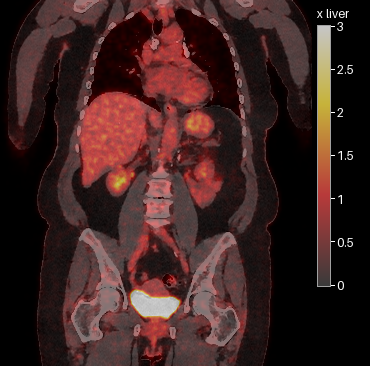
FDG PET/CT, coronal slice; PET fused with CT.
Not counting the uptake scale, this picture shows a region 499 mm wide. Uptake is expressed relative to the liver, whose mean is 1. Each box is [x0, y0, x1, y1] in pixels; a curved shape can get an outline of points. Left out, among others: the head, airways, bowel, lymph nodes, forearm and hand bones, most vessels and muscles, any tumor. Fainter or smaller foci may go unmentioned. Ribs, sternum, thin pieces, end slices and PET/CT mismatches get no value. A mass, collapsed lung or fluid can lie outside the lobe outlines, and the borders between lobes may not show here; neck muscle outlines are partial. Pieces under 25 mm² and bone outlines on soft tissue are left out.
The plane lies in the middle of the trunk.
| Structure | Location | Uptake |
|---|---|---|
| left adrenal gland | [183, 137, 188, 143] | - |
| right adrenal gland | [140, 131, 146, 146] | - |
| urinary bladder | [131, 294, 176, 315] | peak above 3 times the liver's mean, the top of the scale |
| left kidney | [194, 159, 213, 179] | mean uptake 1.1 times the liver's |
| right kidney | [105, 166, 129, 195] | mean uptake 1.2 times the liver's |
| liver | [80, 91, 146, 188] and [149, 110, 162, 126] | mean uptake on this slice 1.0 times the whole liver's mean |
| left lower lobe | [207, 67, 239, 114] | mean uptake 0.2 times the liver's |
| right lower lobe | [87, 75, 141, 101] and [143, 96, 158, 109] | mean uptake 0.2 times the liver's |
| right middle lobe | [93, 57, 139, 79] | mean uptake 0.3 times the liver's |
| left upper lobe | [175, 9, 233, 71] | mean uptake 0.2 times the liver's |
| right upper lobe | [96, 12, 150, 60] | mean uptake 0.3 times the liver's |
| pancreas | [202, 139, 219, 145] | - |
| stomach | [183, 110, 213, 136] | mean uptake 1.2 times the liver's |
| myocardium | [178, 75, 209, 105] | mean uptake 0.8 times the liver's |
| left atrium | [149, 67, 187, 96] | mean uptake 0.9 times the liver's |
| right atrium | [145, 85, 152, 90] | - |
| left ventricle | [180, 79, 199, 98] | mean uptake 1.1 times the liver's |
| aorta | [161, 115, 178, 155] and [161, 27, 182, 41] | mean uptake 0.9 times the liver's |
| left iliac vein | outline 159,227 167,232 176,250 184,255 184,259 187,262 187,271 185,273 178,252 155,234 155,230 | mean uptake 0.8 times the liver's |
| right iliac vein | outline 144,222 147,225 145,243 138,258 135,260 135,264 129,270 127,269 127,264 139,243 141,227 | mean uptake 0.9 times the liver's |
| inferior vena cava | [145, 90, 155, 95] and [147, 106, 151, 113] | - |
| portal and splenic vein | [197, 140, 201, 143] | - |
| pulmonary artery | [155, 45, 181, 59] | mean uptake 0.9 times the liver's |
| left gluteus medius | [224, 247, 242, 303] | mean uptake 0.2 times the liver's |
| right gluteus medius | [66, 242, 87, 303] | mean uptake 0.2 times the liver's |
| left gluteus minimus | [214, 255, 226, 303] | mean uptake 0.2 times the liver's |
| right gluteus minimus | [82, 247, 98, 298] | mean uptake 0.3 times the liver's |
| left iliopsoas | [172, 176, 218, 269] | mean uptake 0.1 times the liver's |
| right iliopsoas | [96, 175, 143, 269] | mean uptake 0.2 times the liver's |
| left ilium and acetabulum | outline 225,232 229,232 234,237 235,244 223,250 215,261 211,277 211,284 215,294 202,294 190,299 189,310 185,313 183,306 197,267 211,253 | mean uptake 0.3 times the liver's |
| left inferior pubic (ischiopubic) ramus | [168, 326, 174, 338] | - |
| right ilium and acetabulum | outline 84,229 90,229 117,270 126,296 126,309 122,308 122,300 118,299 112,291 98,291 96,288 101,280 101,274 94,251 87,243 79,239 | mean uptake 0.3 times the liver's |
| right inferior pubic (ischiopubic) ramus | [134, 325, 140, 336] | - |
| left femur | [194, 291, 238, 345] | mean uptake 0.2 times the liver's |
| right femur | [71, 287, 118, 341] | mean uptake 0.2 times the liver's |
| left scapula | [236, 0, 251, 5] | - |
| right scapula | [74, 0, 97, 11] | mean uptake 0.4 times the liver's |
| vertebrae (parts of five levels) | [157, 0, 167, 3] and [153, 166, 166, 176] and [146, 180, 170, 198] and [143, 199, 171, 216] and [146, 220, 168, 226] | mean uptake 0.6 times the liver's |
| right ribs | [126, 12, 133, 19] and [108, 22, 115, 29] and [98, 37, 103, 44] and [93, 52, 96, 59] and [90, 67, 93, 74] and [86, 82, 90, 89] and [83, 96, 87, 104] and [80, 110, 83, 119] and [77, 126, 79, 135] and [76, 145, 78, 151] | - |
| left ribs | [192, 10, 199, 14] and [209, 19, 217, 25] and [223, 34, 228, 40] and [230, 49, 234, 55] and [233, 64, 237, 70] and [237, 79, 241, 86] and [239, 95, 243, 104] and [240, 109, 243, 119] and [243, 127, 245, 135] and [243, 149, 246, 156] | - |
Increased uptake in or close to the right kidney lies at [116, 179, 123, 186]; peak uptake 2.5 times the liver's mean.